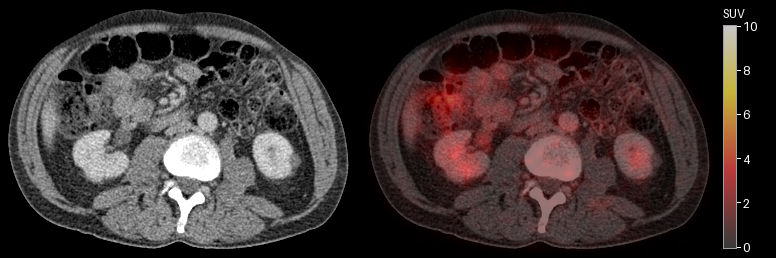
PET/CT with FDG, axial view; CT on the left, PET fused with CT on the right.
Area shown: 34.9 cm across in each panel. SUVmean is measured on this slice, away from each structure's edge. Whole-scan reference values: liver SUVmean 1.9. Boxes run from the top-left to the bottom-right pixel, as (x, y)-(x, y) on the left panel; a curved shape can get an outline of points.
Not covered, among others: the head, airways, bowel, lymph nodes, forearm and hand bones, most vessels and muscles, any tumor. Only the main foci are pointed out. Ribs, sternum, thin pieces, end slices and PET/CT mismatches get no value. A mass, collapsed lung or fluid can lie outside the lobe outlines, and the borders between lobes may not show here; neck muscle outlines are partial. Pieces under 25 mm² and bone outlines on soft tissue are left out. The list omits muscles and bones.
Abdominal level.
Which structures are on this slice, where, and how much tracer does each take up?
The left kidney is at (253, 132)-(295, 177), mean SUV 1.6, below the liver. Right kidney, (73, 129)-(129, 180), mean SUV 2.4, above the liver. The liver is at (42, 101)-(55, 145). The aorta is at (197, 112)-(216, 131), mean SUV 1.7, similar to the liver. IVC at (168, 121)-(190, 133).